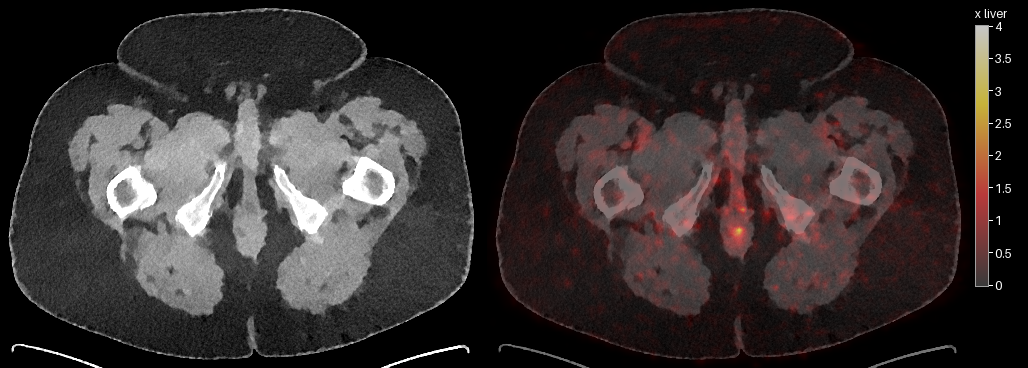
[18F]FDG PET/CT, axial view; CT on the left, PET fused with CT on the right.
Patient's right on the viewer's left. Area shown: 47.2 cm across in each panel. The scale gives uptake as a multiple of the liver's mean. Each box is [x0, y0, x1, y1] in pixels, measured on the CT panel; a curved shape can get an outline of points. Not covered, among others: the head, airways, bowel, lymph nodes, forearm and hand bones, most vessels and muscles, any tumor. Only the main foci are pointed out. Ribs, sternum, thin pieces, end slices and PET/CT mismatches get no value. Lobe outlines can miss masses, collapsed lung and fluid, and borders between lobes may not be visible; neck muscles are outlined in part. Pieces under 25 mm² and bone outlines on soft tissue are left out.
The slice passes through the pelvis.
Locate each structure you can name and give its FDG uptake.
[{"structure": "left gluteus maximus", "location": "[283, 222, 382, 307]", "uptake": "mean uptake 0.2 times the liver's"}, {"structure": "right gluteus maximus", "location": "[129, 232, 219, 308]", "uptake": "mean uptake 0.2 times the liver's"}, {"structure": "left inferior pubic (ischiopubic) ramus and ischium", "location": "outline 276,167 284,171 289,183 299,193 326,211 315,232 299,227 274,177", "uptake": "mean uptake 0.5 times the liver's"}, {"structure": "right inferior pubic (ischiopubic) ramus and ischium", "location": "outline 219,164 224,164 223,178 207,211 206,223 200,233 190,235 179,221 178,211 201,195", "uptake": "mean uptake 0.3 times the liver's"}, {"structure": "left femur", "location": "[342, 156, 395, 204]", "uptake": "mean uptake 0.3 times the liver's"}, {"structure": "right femur", "location": "[107, 165, 155, 216]", "uptake": "mean uptake 0.2 times the liver's"}]